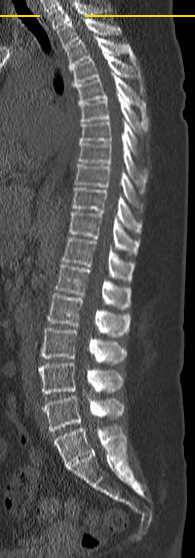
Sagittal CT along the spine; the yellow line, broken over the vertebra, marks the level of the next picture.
The slice is at T1.
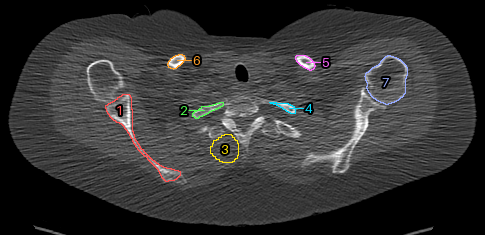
CT, axial slice, bone window.
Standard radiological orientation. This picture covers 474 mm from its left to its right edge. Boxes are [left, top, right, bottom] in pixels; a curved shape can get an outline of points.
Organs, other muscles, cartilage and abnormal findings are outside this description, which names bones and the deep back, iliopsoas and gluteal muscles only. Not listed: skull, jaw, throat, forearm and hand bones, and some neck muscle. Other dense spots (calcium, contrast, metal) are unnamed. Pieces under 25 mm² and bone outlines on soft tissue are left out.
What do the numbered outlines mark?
1: right scapula
2: right 1st rib
3: right deep back muscles
4: left 1st rib
5: left clavicle
6: right clavicle
7: left humerus
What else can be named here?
T1 vertebra: [225, 95, 258, 116] and [221, 119, 258, 148]
Part of T2: [252, 117, 278, 136] and [209, 126, 224, 138]
Left 2nd rib: [273, 119, 301, 138]
Right 2nd rib: [196, 124, 209, 133]
Right humerus: [86, 59, 125, 104]
Left scapula: outline 363,87 373,99 386,106 369,116 368,128 348,167 342,172 332,172 324,161 308,162 308,154 329,155 345,140 350,121 347,106
Left deep back muscles: [250, 135, 275, 162]